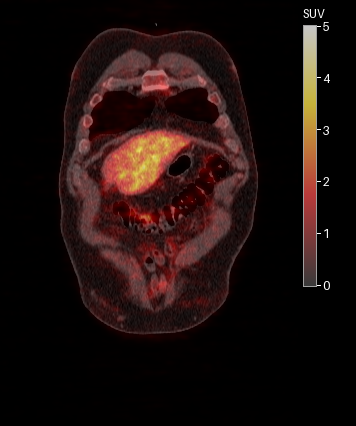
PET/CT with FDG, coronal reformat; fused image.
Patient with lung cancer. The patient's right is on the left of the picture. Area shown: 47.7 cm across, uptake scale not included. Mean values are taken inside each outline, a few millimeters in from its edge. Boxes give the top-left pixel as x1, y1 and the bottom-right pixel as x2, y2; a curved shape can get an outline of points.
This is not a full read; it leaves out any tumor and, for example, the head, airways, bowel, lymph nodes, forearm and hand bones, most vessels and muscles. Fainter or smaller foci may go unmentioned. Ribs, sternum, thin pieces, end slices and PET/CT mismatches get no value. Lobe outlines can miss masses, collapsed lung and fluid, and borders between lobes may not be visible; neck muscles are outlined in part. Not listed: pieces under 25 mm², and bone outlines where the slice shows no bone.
The plane lies in the front part of the trunk.
The liver is at x1=102 y1=131 x2=191 y2=194, SUVmean 2.5. The right middle lobe is at x1=90 y1=98 x2=152 y2=138, SUVmean 0.3. Left upper lobe x1=166 y1=90 x2=216 y2=121: SUVmean 0.2. Right upper lobe: x1=105 y1=94 x2=128 y2=100. Stomach x1=166 y1=154 x2=193 y2=177: SUVmean 0.1. Sternum at x1=141 y1=69 x2=168 y2=89. Right rib: x1=90 y1=96 x2=94 y2=104.